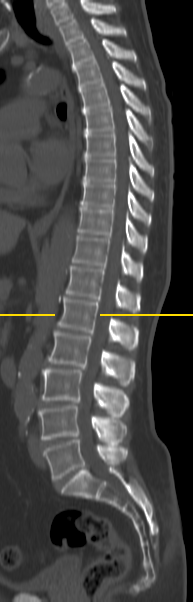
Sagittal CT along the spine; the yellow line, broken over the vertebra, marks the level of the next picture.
The slice is at L1.
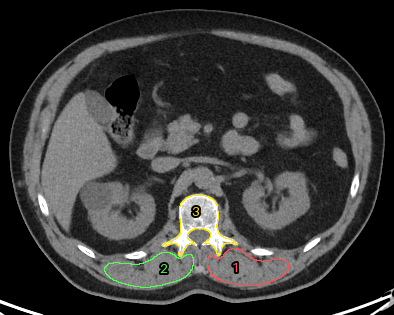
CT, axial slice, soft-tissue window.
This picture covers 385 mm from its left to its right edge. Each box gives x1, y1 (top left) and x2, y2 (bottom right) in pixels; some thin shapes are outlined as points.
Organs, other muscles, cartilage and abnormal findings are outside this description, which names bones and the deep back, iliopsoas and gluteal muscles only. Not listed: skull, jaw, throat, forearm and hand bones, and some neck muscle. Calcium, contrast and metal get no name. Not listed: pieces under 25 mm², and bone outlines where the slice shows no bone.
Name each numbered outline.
1: left paraspinal muscles
2: right paraspinal muscles
3: L1
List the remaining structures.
Left rib 10: x1=351 y1=177 x2=358 y2=195
Left rib 11: x1=305 y1=239 x2=319 y2=250
Left rib 12: x1=252 y1=249 x2=271 y2=254
Right rib 10: x1=39 y1=195 x2=47 y2=214
Right rib 11: x1=79 y1=246 x2=93 y2=257
Right rib 12: x1=126 y1=252 x2=145 y2=258
Right psoas muscle: x1=166 y1=222 x2=173 y2=232